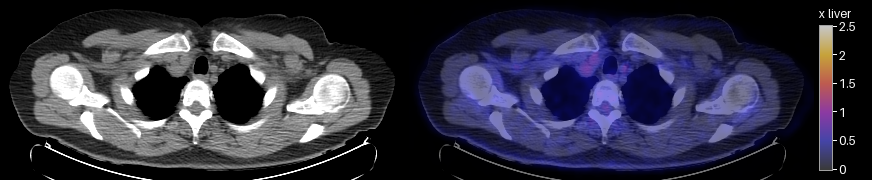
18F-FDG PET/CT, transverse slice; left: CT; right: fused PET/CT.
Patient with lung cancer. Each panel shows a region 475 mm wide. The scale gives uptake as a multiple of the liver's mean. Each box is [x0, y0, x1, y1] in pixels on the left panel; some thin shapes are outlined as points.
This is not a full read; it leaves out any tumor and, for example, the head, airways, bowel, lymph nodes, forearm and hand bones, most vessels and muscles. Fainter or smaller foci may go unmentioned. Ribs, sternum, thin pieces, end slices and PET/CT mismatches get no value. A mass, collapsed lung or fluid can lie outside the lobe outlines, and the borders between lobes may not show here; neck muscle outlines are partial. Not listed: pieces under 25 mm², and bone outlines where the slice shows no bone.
Lower neck and top of the chest.
| Structure | Location | Uptake |
|---|---|---|
| left upper lobe | [213, 64, 262, 122] | mean uptake 0.2 times the liver's |
| right upper lobe | [134, 67, 187, 118] | mean uptake 0.3 times the liver's |
| left deep back muscles | [201, 119, 224, 142] | mean uptake 0.4 times the liver's |
| right deep back muscles | [167, 118, 190, 141] | mean uptake 0.4 times the liver's |
| left clavicle | [213, 34, 254, 58] | mean uptake 0.3 times the liver's |
| right clavicle | [144, 36, 189, 56] | mean uptake 0.3 times the liver's |
| left humerus | [312, 74, 348, 113] | mean uptake 0.2 times the liver's |
| right humerus | [50, 65, 84, 101] | mean uptake 0.3 times the liver's |
| left scapula | [287, 96, 323, 114] and [302, 124, 324, 140] | mean uptake 0.3 times the liver's |
| right scapula | outline 84,86 108,98 107,102 92,112 93,125 99,138 80,121 86,108 69,102 | mean uptake 0.4 times the liver's |
| vertebrae (parts of two levels) | [188, 81, 206, 90] and [183, 88, 209, 106] and outline 181,111 195,117 205,111 211,114 201,123 195,143 193,142 192,128 180,115 | mean uptake 0.6 times the liver's |
| right ribs | [136, 69, 147, 79] and [122, 89, 133, 104] and [141, 120, 163, 127] | - |
| left ribs | [251, 70, 263, 83] and [263, 89, 274, 106] and [241, 125, 253, 128] | - |